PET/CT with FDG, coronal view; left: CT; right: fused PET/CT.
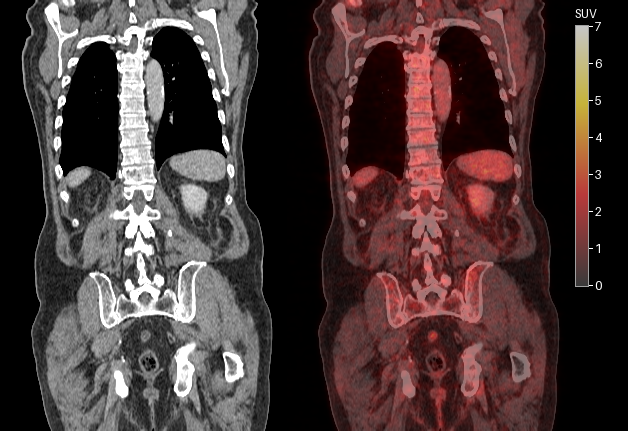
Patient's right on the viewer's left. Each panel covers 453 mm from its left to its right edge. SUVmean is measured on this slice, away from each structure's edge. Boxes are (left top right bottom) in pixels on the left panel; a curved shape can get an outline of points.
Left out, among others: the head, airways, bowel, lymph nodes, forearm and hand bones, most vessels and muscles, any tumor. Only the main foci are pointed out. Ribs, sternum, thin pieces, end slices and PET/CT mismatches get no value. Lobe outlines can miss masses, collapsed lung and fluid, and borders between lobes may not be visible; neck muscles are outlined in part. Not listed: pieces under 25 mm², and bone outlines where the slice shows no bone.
The plane lies in the back part of the trunk.
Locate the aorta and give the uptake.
At (145 58 164 123); SUVmean about 1.8.
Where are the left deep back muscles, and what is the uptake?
At (135 0 154 23) and (148 253 176 265); SUVmean about 1.2.
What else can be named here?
Sacrum: (116 285 176 321); SUVmean about 1.5
Right deep back muscles: (102 234 133 282) and (109 2 128 33); SUVmean about 1.0
Liver: (66 167 90 188)
Left gluteus medius: (197 270 250 349); SUVmean about 0.8
Right ischium: (114 369 127 398); SUVmean about 1.1
Left upper lobe: (156 26 200 57); SUVmean about 0.5
Vertebrae (parts of 17 levels): (129 0 133 6) and (129 13 135 23) and (123 19 153 36) and (118 36 130 44) and (135 36 144 53) and (121 54 142 68) and (121 69 142 83) and (120 84 143 96) and (120 97 144 111) and (120 114 145 128) and (120 129 150 147) and (121 146 152 164) and (122 165 155 185) and (124 186 153 200) and outline 130,204 137,219 143,213 145,206 148,206 151,210 157,210 159,214 157,218 148,218 145,221 145,235 140,228 139,222 136,223 135,231 131,235 130,219 115,218 114,216 116,210 120,212 and (146 223 154 237) and (125 225 130 237) and (165 230 170 235) and (130 232 148 256) and (149 245 153 254) and (124 247 128 254) and (136 253 144 269) and (138 270 150 284) and (152 274 159 284) and (127 279 130 282); SUVmean about 2.1
Right scapula: outline 50,4 55,4 57,7 59,25 62,31 69,34 76,30 75,35 65,38 61,43 59,51 61,60 60,76 58,74 59,39 45,12 46,7; SUVmean about 1.1
Right upper lobe: (84 41 112 55)
Left psoas: outline 158,191 161,191 166,197 175,220 167,215 167,212 160,207 159,201 156,198; SUVmean about 1.1
Spleen: (168 150 225 181); SUVmean about 2.2
Left hip bone: (174 341 195 396); SUVmean about 1.3
Left lower lobe: (151 37 225 168); SUVmean about 0.4
Left gluteus maximus: (216 382 249 430) and (247 330 255 364); SUVmean about 0.6
Left kidney: (179 184 206 215); SUVmean about 2.3
Left ribs: (155 19 192 29) and (193 36 203 44) and (145 37 151 44) and (144 51 147 59) and (202 52 209 61) and (209 69 214 80) and (212 90 219 102) and (218 111 223 123) and (222 137 228 151) and (227 165 233 177) and (226 195 231 203)
Right gluteus maximus: (47 307 92 430); SUVmean about 0.8
Left scapula: outline 209,6 214,9 214,20 222,52 222,63 228,84 226,95 222,91 225,79 220,63 220,47 215,28 210,21 206,18 201,18 198,14 198,11; SUVmean about 1.1
Right ribs: (76 36 115 48) and (116 51 122 59) and (67 58 76 68) and (117 66 120 72) and (61 77 69 87) and (57 96 64 108) and (55 116 61 128) and (54 137 59 151) and (55 165 61 177) and (119 172 120 177) and (60 191 67 201) and (71 219 76 226)
Right gluteus medius: (75 277 97 327); SUVmean about 0.9
Left ilium: (177 260 206 321); SUVmean about 1.7
Right ilium: (89 272 117 327); SUVmean about 1.6
Right lower lobe: (59 52 117 179); SUVmean about 0.4
Right clavicle: (62 0 73 5)
Left femur: (223 352 242 381); SUVmean about 0.4